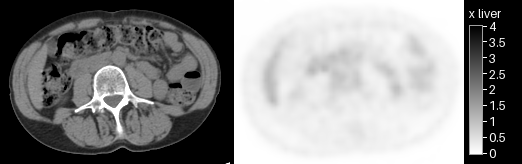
FDG PET/CT, axial slice; left: CT; right: PET, darker meaning more uptake.
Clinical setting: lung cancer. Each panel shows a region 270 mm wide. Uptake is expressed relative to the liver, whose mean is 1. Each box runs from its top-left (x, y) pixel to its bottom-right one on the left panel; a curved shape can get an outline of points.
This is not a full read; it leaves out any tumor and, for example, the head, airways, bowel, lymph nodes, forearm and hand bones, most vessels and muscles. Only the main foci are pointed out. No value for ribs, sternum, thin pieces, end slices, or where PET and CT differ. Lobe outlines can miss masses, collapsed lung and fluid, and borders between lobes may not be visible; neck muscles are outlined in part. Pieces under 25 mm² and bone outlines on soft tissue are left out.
The slice passes through the abdomen.
| Structure | Location | Uptake |
|---|---|---|
| gallbladder | (48, 43) to (53, 52) | - |
| liver | (28, 46) to (46, 108) | mean uptake on this slice 0.9 times the whole liver's mean |
| aorta | (111, 50) to (126, 65) | - |
| left deep back muscles | (123, 107) to (168, 143) | mean uptake 0.2 times the liver's |
| right deep back muscles | (65, 114) to (114, 145) | mean uptake 0.2 times the liver's |
| left psoas | (127, 68) to (151, 96) | mean uptake 0.2 times the liver's |
| right psoas | (74, 73) to (90, 103) | mean uptake 0.3 times the liver's |
| vertebra | outline (109, 65) (122, 72) (134, 96) (152, 103) (140, 101) (133, 104) (129, 101) (123, 105) (118, 111) (119, 130) (113, 112) (105, 107) (95, 111) (90, 107) (76, 111) (93, 98) (94, 77) (100, 69) | mean uptake 0.7 times the liver's |